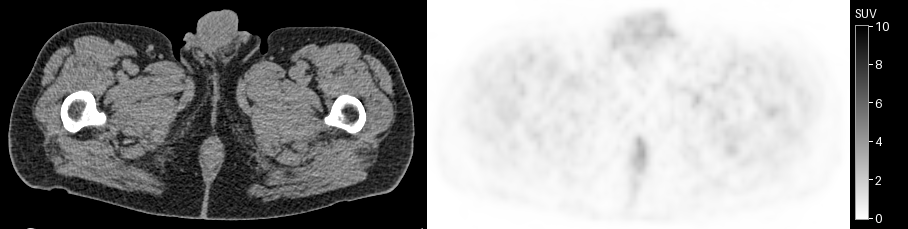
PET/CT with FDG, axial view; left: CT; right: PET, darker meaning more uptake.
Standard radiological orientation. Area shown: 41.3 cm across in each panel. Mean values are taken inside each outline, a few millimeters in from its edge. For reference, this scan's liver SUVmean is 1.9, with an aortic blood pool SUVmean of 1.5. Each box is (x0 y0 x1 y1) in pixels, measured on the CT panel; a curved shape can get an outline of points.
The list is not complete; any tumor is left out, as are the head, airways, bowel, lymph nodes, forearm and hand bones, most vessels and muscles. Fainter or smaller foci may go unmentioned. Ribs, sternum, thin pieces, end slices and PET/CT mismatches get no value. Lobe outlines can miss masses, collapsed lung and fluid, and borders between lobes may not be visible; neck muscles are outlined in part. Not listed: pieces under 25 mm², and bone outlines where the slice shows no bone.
Upper thighs.
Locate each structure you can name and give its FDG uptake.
| Structure | Location | Uptake |
|---|---|---|
| left gluteus maximus | (257 142 366 195) | mean SUV 0.7 |
| right gluteus maximus | (54 139 155 189) | mean SUV 0.6 |
| left femur | (324 94 365 133) | mean SUV 1.2 |
| right femur | (60 91 106 132) | mean SUV 1.2 |